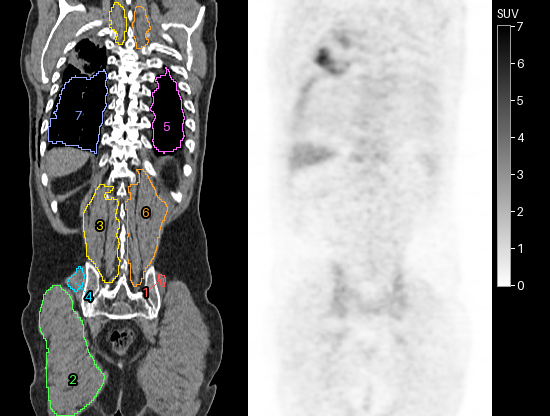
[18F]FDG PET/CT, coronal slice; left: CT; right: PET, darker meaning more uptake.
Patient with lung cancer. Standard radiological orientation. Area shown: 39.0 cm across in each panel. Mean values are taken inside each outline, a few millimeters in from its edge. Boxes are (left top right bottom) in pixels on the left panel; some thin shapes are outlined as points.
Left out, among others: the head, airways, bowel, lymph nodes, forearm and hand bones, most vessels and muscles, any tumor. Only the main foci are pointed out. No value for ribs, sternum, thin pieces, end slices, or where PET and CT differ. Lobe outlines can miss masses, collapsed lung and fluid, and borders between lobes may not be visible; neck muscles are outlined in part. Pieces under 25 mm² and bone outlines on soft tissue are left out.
The plane lies in the back part of the trunk.
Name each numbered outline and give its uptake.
1: left gluteus medius
2: right gluteus maximus, SUVmean 0.7
3: right deep back muscles, SUVmean 0.7
4: right gluteus medius, SUVmean 0.7
5: left lower lobe, SUVmean 0.9
6: left deep back muscles, SUVmean 0.8
7: right lower lobe, SUVmean 1.0
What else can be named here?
Liver: (46 148 88 175); SUVmean 1.9
Right upper lobe: outline 84,39 96,51 103,47 105,59 102,60 104,62 102,70 99,70 103,65 102,60 89,59 84,55 84,51 79,44 78,46 78,43 and (63 66 74 78)
Left gluteus maximus: (137 279 198 415); SUVmean 0.7
Left ilium: (144 266 159 318); SUVmean 1.8
Right ilium: (81 262 98 316); SUVmean 1.8
Sacrum: (89 274 151 318); SUVmean 1.5
Left scapula: outline 202,6 203,12 200,21 189,37 191,61 189,68 187,68 188,36 185,28 169,25 164,31 162,26 168,22 176,22 177,24 181,22 190,28 196,21
Right scapula: outline 59,0 64,0 68,6 79,6 81,4 81,6 83,6 85,10 71,10 70,12 67,12 53,30 47,46 42,54 42,68 47,79 46,81 43,81 41,68 42,52 46,41 51,33 51,30 53,29 59,16; SUVmean 1.0
Vertebrae (parts of 17 levels): (125 0 129 5) and (128 11 131 20) and (127 28 131 36) and (109 30 115 38) and (125 37 133 50) and (113 45 137 61) and (142 47 150 55) and (115 60 146 74) and (116 73 143 89) and (117 84 124 98) and (128 86 141 104) and (114 99 123 119) and (127 101 140 121) and (111 116 141 138) and (108 139 141 158) and (109 152 131 177) and (131 156 138 164) and (108 171 112 181) and (131 172 135 181) and (117 182 124 196) and (106 195 108 198) and (120 204 123 218) and (120 225 124 241) and (120 244 123 258) and (121 260 126 269); SUVmean 1.4
Right ribs: outline 95,21 99,21 99,25 89,27 88,29 85,29 84,31 81,31 78,35 76,35 78,33 78,30 80,30 83,26 and (98 28 108 35) and (106 39 113 48) and (64 43 74 53) and (108 56 115 63) and (57 58 64 66) and (108 71 115 78) and (52 73 58 81) and (50 84 57 95) and (110 84 116 93) and (46 99 51 111) and (109 99 114 108) and (105 116 112 125) and (41 120 47 134) and (102 133 108 143) and (40 142 44 155) and (99 156 107 166) and (42 174 45 185) and (51 201 56 211)
Left ribs: (162 36 171 42) and outline 152,43 158,43 163,47 173,49 178,52 180,59 178,57 174,57 170,53 166,53 165,51 150,50 150,45 and (146 58 160 66) and (172 67 186 78) and (142 73 153 81) and (179 82 190 95) and (141 86 149 95) and (185 101 193 111) and (139 101 147 110) and (141 116 149 128) and (186 120 193 130) and (141 137 150 147) and (186 139 193 151) and (144 161 154 173) and (184 165 190 175) and (172 193 180 200)
There is a focus of increased uptake in the chest, right of the midline, next to the right upper lobe (peak SUV 5.9 in this picture), at (67 49 92 74). Focal uptake in the chest, right of the midline, next to the right upper lobe, at (91 37 98 44): peak SUV 3.2 in this picture.